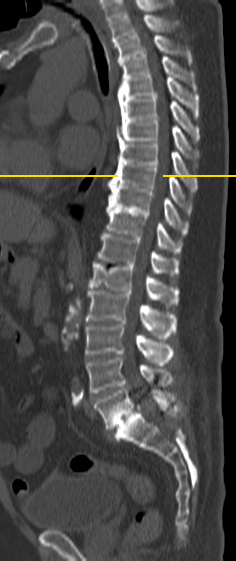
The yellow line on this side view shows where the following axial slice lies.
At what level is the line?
The slice is at T9.
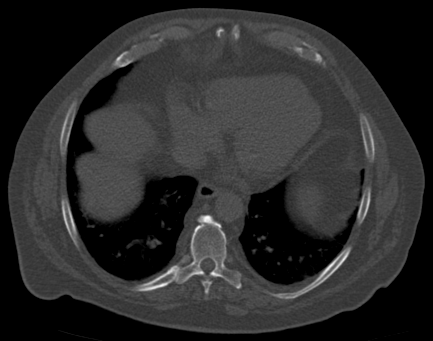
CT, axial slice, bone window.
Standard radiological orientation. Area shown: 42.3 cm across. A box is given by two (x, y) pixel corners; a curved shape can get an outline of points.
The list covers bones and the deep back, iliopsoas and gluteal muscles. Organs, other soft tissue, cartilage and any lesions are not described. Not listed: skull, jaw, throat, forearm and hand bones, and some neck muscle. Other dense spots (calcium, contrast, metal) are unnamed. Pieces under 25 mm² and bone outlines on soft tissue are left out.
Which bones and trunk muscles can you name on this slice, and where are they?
The part of T8 is at (202, 280)-(211, 292). T9 vertebra at (176, 222)-(240, 288). Left 7th rib at (361, 115)-(374, 162). Left 8th rib: (358, 189)-(369, 225). Left 9th rib: outline (349, 247) (343, 262) (314, 288) (287, 299) (270, 294) (292, 293) (303, 289). The right 6th rib is at (111, 58)-(117, 68). The right 7th rib is at (61, 103)-(75, 157). The right 8th rib is at (62, 199)-(78, 249). Right 9th rib: outline (186, 255) (189, 256) (189, 261) (166, 285) (153, 289) (136, 288) (163, 275). Left deep back muscles at (212, 281)-(257, 305). Right deep back muscles: (156, 280)-(200, 300).